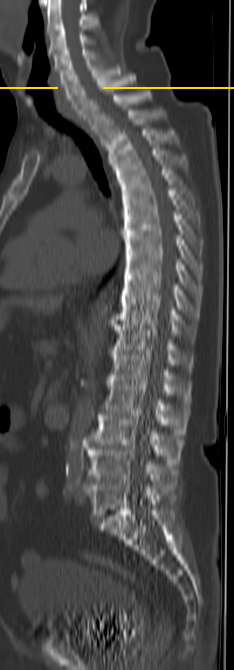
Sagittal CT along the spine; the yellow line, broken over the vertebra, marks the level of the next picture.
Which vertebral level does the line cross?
Level: C6.
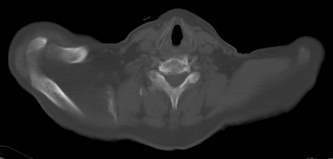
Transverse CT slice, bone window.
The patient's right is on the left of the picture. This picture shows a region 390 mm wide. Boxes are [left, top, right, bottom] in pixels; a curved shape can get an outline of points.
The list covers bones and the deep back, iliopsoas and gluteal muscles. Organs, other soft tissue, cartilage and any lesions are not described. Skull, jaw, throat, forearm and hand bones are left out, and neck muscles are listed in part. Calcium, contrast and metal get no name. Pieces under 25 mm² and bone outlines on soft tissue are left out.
On this slice:
C6: [151, 57, 199, 74]
Part of C7: outline 152,70 160,74 173,88 179,86 191,73 198,73 198,78 186,84 174,109 167,93 148,77 148,72
Part of T1: [139, 89, 144, 94]
Right clavicle: [55, 47, 85, 63]
Right scapula: outline 38,37 44,38 49,47 49,52 38,59 38,68 55,82 78,111 57,104 34,84 28,69 26,51 32,40 and [108, 96, 113, 111]
Left paraspinal muscles (part): [180, 89, 201, 117]
Right paraspinal muscles (part): [144, 92, 166, 118]